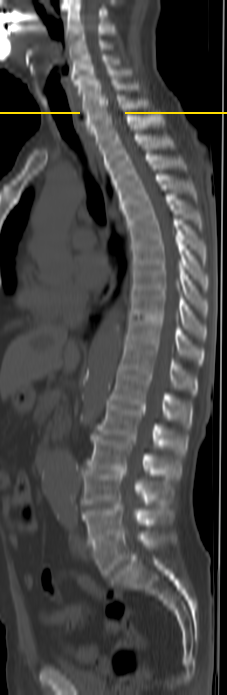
Sagittal CT along the spine; the yellow line, broken over the vertebra, marks the level of the next picture.
Level: C7.
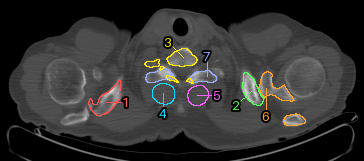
Axial CT, bone window.
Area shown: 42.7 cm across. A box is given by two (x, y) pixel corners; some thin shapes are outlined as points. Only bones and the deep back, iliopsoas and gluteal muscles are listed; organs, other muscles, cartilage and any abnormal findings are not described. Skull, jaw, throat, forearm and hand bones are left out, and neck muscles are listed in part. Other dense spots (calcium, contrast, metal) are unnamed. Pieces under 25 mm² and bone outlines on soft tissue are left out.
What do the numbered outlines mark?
1: right clavicle
2: left clavicle
3: C7
4: right paraspinal muscles
5: left paraspinal muscles
6: left scapula
7: T1
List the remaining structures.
Left rib 1: (212, 68)-(224, 76)
Left humerus: (285, 57)-(324, 100)
Right humerus: (46, 59)-(86, 105)
Right scapula: (61, 101)-(89, 124) and (95, 72)-(99, 77)